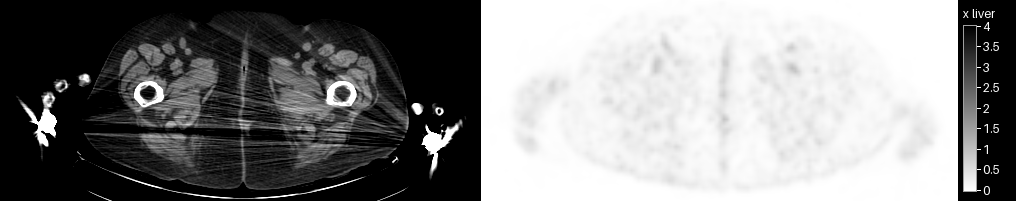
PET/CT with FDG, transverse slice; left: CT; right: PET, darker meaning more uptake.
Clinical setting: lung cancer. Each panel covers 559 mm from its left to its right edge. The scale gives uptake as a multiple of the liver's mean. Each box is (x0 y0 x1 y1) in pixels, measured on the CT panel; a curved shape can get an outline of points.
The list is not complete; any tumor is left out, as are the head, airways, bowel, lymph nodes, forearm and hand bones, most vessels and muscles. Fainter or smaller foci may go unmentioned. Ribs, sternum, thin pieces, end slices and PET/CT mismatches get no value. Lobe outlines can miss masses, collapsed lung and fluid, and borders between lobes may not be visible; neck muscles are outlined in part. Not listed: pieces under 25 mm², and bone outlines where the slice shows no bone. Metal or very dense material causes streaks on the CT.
Upper thighs.
Structures:
Left gluteus maximus: (297 120 348 165); mean uptake 0.3 times the liver's
Right gluteus maximus: (141 123 187 162); mean uptake 0.3 times the liver's
Left femur: (327 81 355 105); mean uptake 0.2 times the liver's
Right femur: (134 81 163 106); mean uptake 0.2 times the liver's